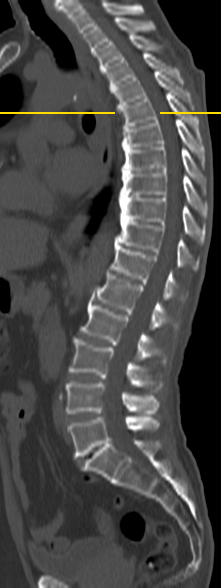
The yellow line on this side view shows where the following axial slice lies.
Level: T6.
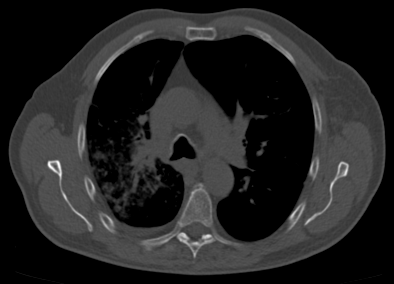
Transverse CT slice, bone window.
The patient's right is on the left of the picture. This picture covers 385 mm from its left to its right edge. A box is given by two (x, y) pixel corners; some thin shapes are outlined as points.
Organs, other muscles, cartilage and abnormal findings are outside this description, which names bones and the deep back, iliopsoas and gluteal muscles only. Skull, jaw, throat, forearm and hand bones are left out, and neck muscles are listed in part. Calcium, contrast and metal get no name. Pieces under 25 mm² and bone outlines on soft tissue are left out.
The T6 vertebra is at (180, 184)-(211, 226) and (177, 236)-(214, 255). The part of T7 is at (201, 235)-(211, 239) and (178, 233)-(188, 239). Left 3rd rib at (261, 32)-(295, 64). Left 4th rib: (313, 99)-(321, 134). Left 5th rib at (309, 158)-(318, 180). Left 6th rib: (286, 202)-(304, 231). Left 7th rib at (211, 228)-(230, 244). The right 3rd rib is at (94, 36)-(137, 84). Right 4th rib at (79, 124)-(84, 158). Right 5th rib at (85, 178)-(94, 200). The right 6th rib is at (100, 213)-(114, 232). The right 7th rib is at (143, 223)-(179, 249). Sternum at (185, 26)-(215, 40). Left scapula: outline (341, 161) (347, 163) (348, 170) (346, 175) (334, 183) (330, 204) (306, 224) (308, 218) (322, 210) (327, 204) (330, 197) (330, 184). Right scapula at outline (50, 160) (59, 161) (62, 170) (62, 189) (71, 205) (89, 222) (91, 230) (64, 199) (59, 186) (59, 178) (47, 165). Left deep back muscles: (200, 245)-(235, 263). Right deep back muscles: (156, 244)-(190, 263).